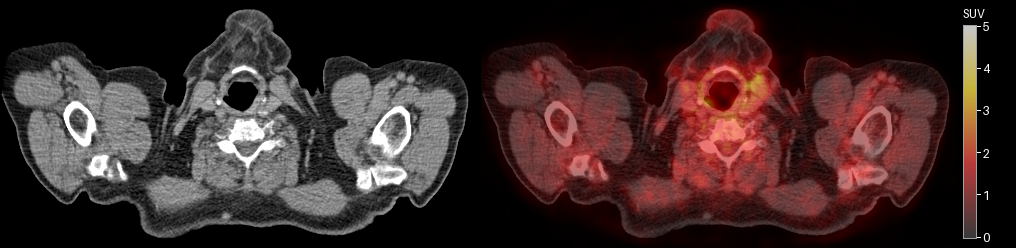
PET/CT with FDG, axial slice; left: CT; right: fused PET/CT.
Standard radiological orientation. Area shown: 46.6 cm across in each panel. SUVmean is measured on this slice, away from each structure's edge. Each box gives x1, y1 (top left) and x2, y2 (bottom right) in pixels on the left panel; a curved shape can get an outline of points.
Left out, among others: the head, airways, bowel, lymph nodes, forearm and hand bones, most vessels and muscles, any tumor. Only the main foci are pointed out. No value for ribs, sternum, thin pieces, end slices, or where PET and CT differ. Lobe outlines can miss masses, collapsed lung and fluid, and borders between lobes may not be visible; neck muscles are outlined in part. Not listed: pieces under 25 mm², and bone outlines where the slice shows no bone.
The slice passes through the lower neck.
Left paraspinal muscles (part), x1=254 y1=160 x2=280 y2=188, mean SUV 1.1. Right paraspinal muscles (part) x1=206 y1=158 x2=237 y2=187: mean SUV 1.4. Left clavicle at x1=357 y1=169 x2=371 y2=188. Right clavicle: x1=119 y1=164 x2=125 y2=177. The left humerus is at x1=369 y1=106 x2=410 y2=160, mean SUV 1.0. Right humerus x1=63 y1=101 x2=96 y2=147: mean SUV 1.1. Left scapula x1=370 y1=157 x2=405 y2=184: mean SUV 1.3. Right scapula, x1=88 y1=156 x2=110 y2=175, mean SUV 1.3. Cervical vertebrae (parts of two levels) x1=229 y1=120 x2=273 y2=140 and outline 224,140 230,141 237,153 244,158 251,157 264,141 282,140 283,145 261,148 246,165 234,151 221,150 218,143: mean SUV 2.0.